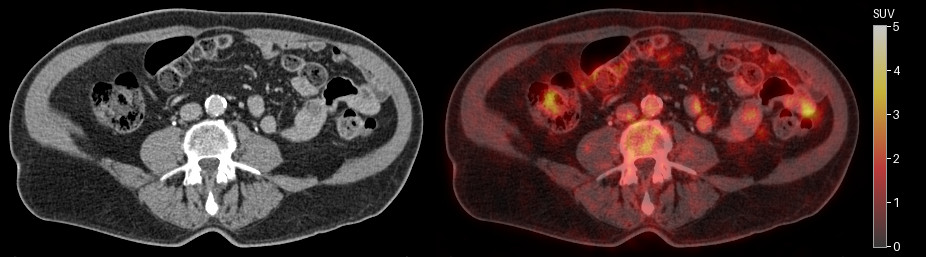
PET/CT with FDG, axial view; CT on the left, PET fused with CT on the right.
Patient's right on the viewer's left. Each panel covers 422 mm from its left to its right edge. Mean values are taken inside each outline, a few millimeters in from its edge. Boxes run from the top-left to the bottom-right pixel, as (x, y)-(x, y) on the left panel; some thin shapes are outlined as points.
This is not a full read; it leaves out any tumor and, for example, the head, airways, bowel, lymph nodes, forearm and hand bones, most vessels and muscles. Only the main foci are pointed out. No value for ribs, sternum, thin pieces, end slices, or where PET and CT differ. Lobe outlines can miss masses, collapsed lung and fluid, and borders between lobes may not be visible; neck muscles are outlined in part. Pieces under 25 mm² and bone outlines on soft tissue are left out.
Abdominal level.
Structures:
- Aorta: (204, 95)-(226, 115); SUVmean 2.1
- Inferior vena cava: (179, 102)-(200, 120); SUVmean 1.6
- Left deep back muscles: (219, 179)-(278, 226); SUVmean 0.6
- Right deep back muscles: (141, 182)-(203, 226); SUVmean 0.7
- Left psoas: (236, 125)-(278, 169); SUVmean 0.9
- Right psoas: (142, 127)-(181, 169); SUVmean 0.8
- Vertebrae (parts of two levels): outline (218, 121) (223, 122) (234, 142) (229, 155) (231, 160) (248, 165) (258, 174) (235, 168) (234, 178) (230, 178) (218, 168) (221, 161) (217, 157) (201, 157) (197, 161) (200, 169) (191, 176) (189, 183) (184, 183) (185, 171) (161, 178) (189, 160) (184, 149) (187, 133) (201, 122) and (218, 172)-(226, 181) and (192, 173)-(200, 183) and (206, 193)-(215, 214); SUVmean 2.2